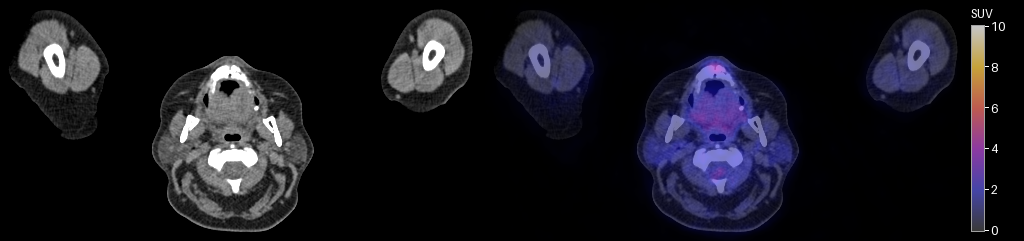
FDG PET/CT, axial slice; left: CT; right: fused PET/CT.
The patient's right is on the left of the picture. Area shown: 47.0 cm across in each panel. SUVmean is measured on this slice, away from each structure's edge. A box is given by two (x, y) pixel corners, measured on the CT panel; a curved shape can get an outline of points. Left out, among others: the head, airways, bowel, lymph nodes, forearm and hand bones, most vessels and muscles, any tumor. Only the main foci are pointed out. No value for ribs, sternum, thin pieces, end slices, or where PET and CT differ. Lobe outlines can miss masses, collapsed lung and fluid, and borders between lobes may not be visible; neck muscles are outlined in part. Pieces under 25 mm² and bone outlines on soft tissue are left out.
Level of the upper cervical spine.
[{"structure": "left humerus", "location": "(422, 40)-(443, 71)", "uptake": "SUVmean 0.9"}, {"structure": "right humerus", "location": "(44, 44)-(64, 79)", "uptake": "SUVmean 1.0"}, {"structure": "cervical vertebrae (parts of two levels)", "location": "(247, 148)-(256, 163) and (208, 150)-(218, 166) and (216, 150)-(252, 167) and (230, 179)-(239, 192)"}]
A focus of increased uptake lies at the level of the upper neck, over 4 cm in front of the spine, near the midline, at (223, 62)-(240, 73); peak SUV 4.0 in this picture. A focus of increased uptake lies at the level of the upper neck, near the midline, in front of the spine, at (205, 98)-(260, 133); peak SUV 3.3 in this picture.